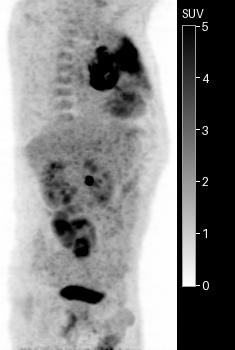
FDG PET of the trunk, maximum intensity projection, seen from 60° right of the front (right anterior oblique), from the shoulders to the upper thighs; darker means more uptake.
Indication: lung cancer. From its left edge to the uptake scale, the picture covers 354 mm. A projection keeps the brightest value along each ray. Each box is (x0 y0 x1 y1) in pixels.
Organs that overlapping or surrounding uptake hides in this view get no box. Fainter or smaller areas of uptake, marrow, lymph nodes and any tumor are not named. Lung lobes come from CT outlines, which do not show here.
The heart is at (78 63 149 124), peak above SUV 5, the top of the scale. The liver is at (23 115 149 212), projected value about SUV 2.3. The left kidney is at (75 151 120 210), peak SUV 4.5 in this picture. Right kidney, (37 151 83 210), peak above SUV 5, the top of the scale. Urinary bladder (59 283 111 306): peak above SUV 5, the top of the scale.
An area of increased uptake lies in the chest, left of the midline, covering (85 34 150 92); peak above SUV 5, the top of the scale.
Further areas of uptake project over the abdomen or pelvis at (53 217 89 241), (72 236 91 257) and (84 175 94 186); highest among them: peak above SUV 5, the top of the scale.